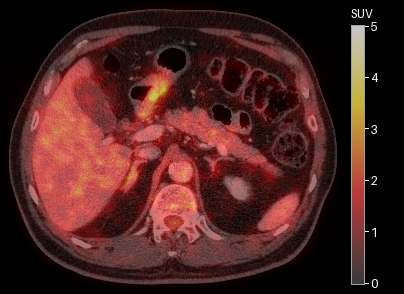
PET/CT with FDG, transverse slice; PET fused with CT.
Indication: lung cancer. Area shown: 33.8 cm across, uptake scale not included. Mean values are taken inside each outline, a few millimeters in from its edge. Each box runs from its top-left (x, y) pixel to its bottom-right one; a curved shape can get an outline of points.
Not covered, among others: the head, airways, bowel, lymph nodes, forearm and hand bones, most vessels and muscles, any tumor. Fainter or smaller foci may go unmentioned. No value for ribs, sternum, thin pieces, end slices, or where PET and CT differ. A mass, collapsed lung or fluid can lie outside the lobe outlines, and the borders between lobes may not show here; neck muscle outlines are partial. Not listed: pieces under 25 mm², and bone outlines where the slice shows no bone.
The slice passes through the abdomen.
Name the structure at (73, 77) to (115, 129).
Gallbladder, SUVmean 1.2.
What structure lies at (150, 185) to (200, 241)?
Vertebra, SUVmean 1.8.
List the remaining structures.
Left deep back muscles: (181, 239) to (257, 264); SUVmean 0.6
Left kidney: (224, 176) to (249, 200)
Right deep back muscles: (96, 238) to (168, 264); SUVmean 0.6
Left ribs: (309, 114) to (317, 129) and (310, 174) to (316, 190) and (197, 216) to (223, 238) and (275, 224) to (288, 233)
Aorta: (169, 161) to (192, 181); SUVmean 2.0
Inferior vena cava: (135, 145) to (160, 158); SUVmean 1.2
Portal and splenic vein: (132, 125) to (163, 141) and (215, 142) to (226, 155); SUVmean 1.4
Pancreas: outline (195, 107) (205, 111) (224, 130) (239, 137) (243, 144) (257, 148) (266, 163) (276, 167) (279, 173) (233, 155) (219, 141) (203, 141) (194, 133) (178, 129) (164, 120) (166, 111) (176, 108) (189, 111); SUVmean 1.6
Stomach: (129, 45) to (189, 107); SUVmean 1.1
Left adrenal gland: (204, 156) to (228, 170)
Right adrenal gland: (123, 159) to (146, 190)
Right ribs: (32, 111) to (38, 129) and (29, 185) to (37, 203) and (72, 238) to (89, 247)
Spleen: (258, 193) to (299, 229); SUVmean 1.8
Liver: (32, 57) to (131, 230); SUVmean 1.9